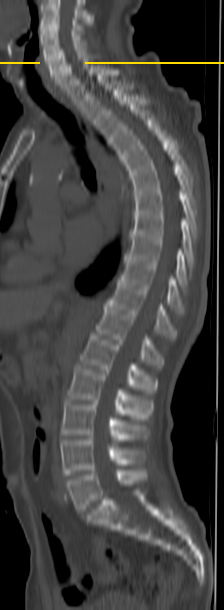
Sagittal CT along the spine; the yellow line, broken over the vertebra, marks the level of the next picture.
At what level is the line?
Level: C6.
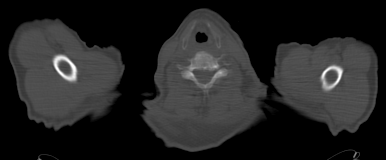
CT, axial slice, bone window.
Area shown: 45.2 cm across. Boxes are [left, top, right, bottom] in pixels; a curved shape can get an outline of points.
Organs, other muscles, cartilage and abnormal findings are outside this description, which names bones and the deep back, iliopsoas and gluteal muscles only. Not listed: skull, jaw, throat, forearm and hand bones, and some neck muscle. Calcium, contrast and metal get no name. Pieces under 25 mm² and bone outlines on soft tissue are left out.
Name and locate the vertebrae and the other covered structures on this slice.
[{"structure": "part of C5", "location": "[197, 52, 205, 54]"}, {"structure": "C6 vertebra", "location": "outline 205,54 214,58 221,57 217,61 218,67 212,70 195,68 191,71 192,74 187,75 193,76 201,86 210,86 206,91 192,79 183,77 183,70 177,67 187,67 191,63 190,59"}, {"structure": "part of C7", "location": "[199, 70, 227, 86]"}, {"structure": "left humerus", "location": "[320, 64, 342, 91]"}, {"structure": "right humerus", "location": "[53, 54, 76, 82]"}, {"structure": "left deep back muscles (part)", "location": "[210, 94, 225, 111]"}, {"structure": "right deep back muscles (part)", "location": "[178, 94, 196, 112]"}]